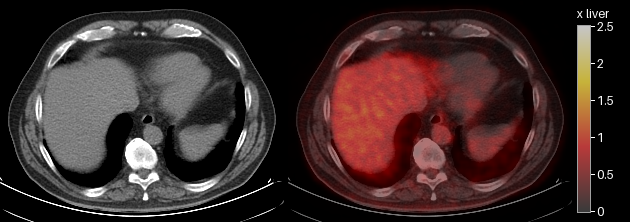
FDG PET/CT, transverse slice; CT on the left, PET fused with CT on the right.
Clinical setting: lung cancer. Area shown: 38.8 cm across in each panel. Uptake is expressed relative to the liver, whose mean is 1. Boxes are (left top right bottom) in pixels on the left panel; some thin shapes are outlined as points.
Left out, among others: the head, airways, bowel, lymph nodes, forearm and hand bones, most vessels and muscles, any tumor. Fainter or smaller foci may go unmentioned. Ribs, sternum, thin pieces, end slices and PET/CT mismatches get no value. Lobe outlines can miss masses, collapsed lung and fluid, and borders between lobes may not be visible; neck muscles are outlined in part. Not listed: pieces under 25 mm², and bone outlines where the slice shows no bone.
Level of the lung bases and upper abdomen.
Liver, (44 58 135 166), here 0.9 times the whole liver's mean. The lower lobe of the left lung is at outline 242,102 244,102 243,124 225,167 216,174 200,180 183,180 174,174 168,167 165,156 170,127 173,155 188,163 198,163 209,155 227,135 237,117 238,103, about 0.3 x liver. The lower lobe of the right lung is at outline 122,114 126,114 132,124 124,138 120,168 111,179 100,186 89,187 79,185 61,174 54,160 61,168 81,175 97,171 109,157 110,127, about 0.4 x liver. Upper lobe of the left lung: (236 85 244 102). Spleen at (180 124 224 157). Heart muscle at (159 65 210 115). The right ventricle is at (142 52 198 87), about 0.3 x liver. Aorta (144 125 162 144): about 0.6 x liver. The IVC is at (117 93 138 111), about 0.7 x liver. Left paraspinal muscles (149 184 180 198): about 0.2 x liver. Right paraspinal muscles (109 185 140 199): about 0.3 x liver. Vertebrae (parts of three levels): (134 139 149 147) and (126 145 156 168) and (129 175 158 189) and (143 193 147 200). Right ribs at (48 49 64 66) and (36 99 41 120) and (40 146 54 170) and (87 188 105 195). Left ribs at (227 53 239 67) and (245 88 250 108) and (236 130 245 150) and (184 180 215 190).